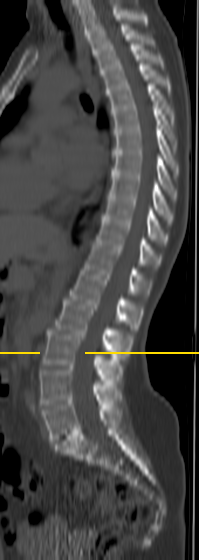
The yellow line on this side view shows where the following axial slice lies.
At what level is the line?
The line crosses the L3 vertebral body.
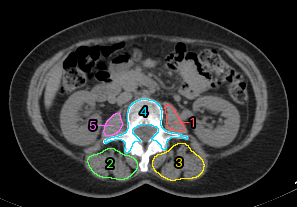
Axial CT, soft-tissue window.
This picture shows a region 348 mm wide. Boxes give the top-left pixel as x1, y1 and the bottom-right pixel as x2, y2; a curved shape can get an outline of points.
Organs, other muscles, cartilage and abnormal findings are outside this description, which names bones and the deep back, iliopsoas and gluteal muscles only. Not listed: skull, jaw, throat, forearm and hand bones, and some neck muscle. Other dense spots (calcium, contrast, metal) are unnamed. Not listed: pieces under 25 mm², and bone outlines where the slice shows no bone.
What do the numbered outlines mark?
1: left psoas
2: right deep back muscles
3: left deep back muscles
4: L3 vertebra
5: right psoas
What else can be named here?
Part of L2: outline 153,142 160,150 148,156 146,170 143,171 139,164 142,157 147,152 148,147 and x1=132 y1=143 x2=141 y2=155